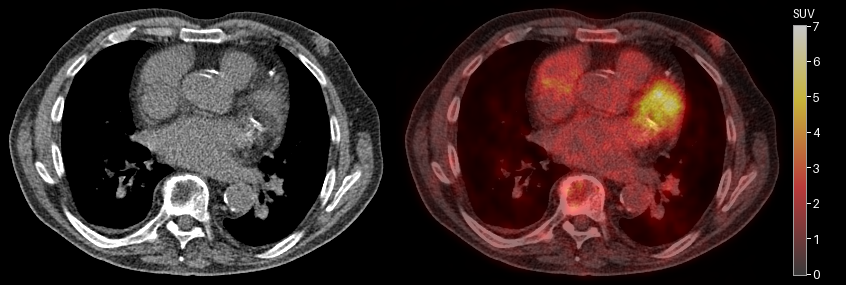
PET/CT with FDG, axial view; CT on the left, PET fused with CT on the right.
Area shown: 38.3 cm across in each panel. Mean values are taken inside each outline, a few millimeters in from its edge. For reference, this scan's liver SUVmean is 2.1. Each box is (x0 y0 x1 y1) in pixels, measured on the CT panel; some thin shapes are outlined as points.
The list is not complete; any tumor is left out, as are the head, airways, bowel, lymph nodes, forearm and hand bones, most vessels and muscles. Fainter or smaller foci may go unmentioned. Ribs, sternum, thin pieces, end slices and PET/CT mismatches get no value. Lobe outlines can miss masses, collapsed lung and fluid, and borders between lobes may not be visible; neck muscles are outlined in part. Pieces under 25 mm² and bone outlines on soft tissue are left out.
Thoracic level.
[{"structure": "left lower lobe", "location": "(224 165 323 246)", "uptake": "SUVmean 0.9, below the liver"}, {"structure": "right lower lobe", "location": "(62 125 171 226)", "uptake": "SUVmean 0.7, well below the liver"}, {"structure": "right middle lobe", "location": "(64 42 148 141)", "uptake": "SUVmean 0.6, well below the liver"}, {"structure": "left upper lobe", "location": "(261 47 328 175)", "uptake": "SUVmean 0.7, well below the liver"}, {"structure": "myocardium", "location": "(238 79 286 137)", "uptake": "SUVmean 4.6, well above the liver"}, {"structure": "left atrium", "location": "(155 116 244 171)", "uptake": "SUVmean 1.9, similar to the liver"}, {"structure": "right atrium", "location": "(139 53 184 115)", "uptake": "SUVmean 2.4, similar to the liver"}, {"structure": "right ventricle", "location": "(215 50 258 86)", "uptake": "SUVmean 1.9, similar to the liver"}, {"structure": "aorta", "location": "(181 72 223 111) and (224 182 255 214)", "uptake": "SUVmean 1.7, below the liver"}, {"structure": "left deep back muscles", "location": "(187 241 231 263)", "uptake": "SUVmean 0.8"}, {"structure": "right deep back muscles", "location": "(139 236 177 260)", "uptake": "SUVmean 0.8"}, {"structure": "left scapula", "location": "outline 357,171 359,172 357,179 342,194 334,207 327,210 327,206 333,200 344,179"}, {"structure": "right scapula", "location": "(36 162 52 183)"}, {"structure": "sternum", "location": "(180 28 224 42)"}, {"structure": "vertebrae (parts of two levels)", "location": "(165 174 210 220) and (167 222 175 227) and (168 227 203 246) and (194 227 202 232)", "uptake": "SUVmean 2.4"}, {"structure": "right ribs", "location": "(67 56 84 75) and (52 98 63 121) and (53 145 63 177) and outline 161,211 165,221 149,239 118,246 99,246 85,237 67,215 69,213 104,238 124,239 145,227"}, {"structure": "left ribs", "location": "(301 56 326 84) and (330 118 338 141) and (321 170 334 204) and outline 299,233 300,237 294,244 280,254 272,257 258,257 258,255 271,250 279,242"}]